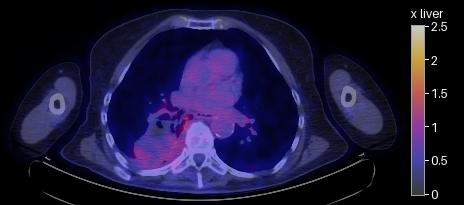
[18F]FDG PET/CT, transverse slice; fused image.
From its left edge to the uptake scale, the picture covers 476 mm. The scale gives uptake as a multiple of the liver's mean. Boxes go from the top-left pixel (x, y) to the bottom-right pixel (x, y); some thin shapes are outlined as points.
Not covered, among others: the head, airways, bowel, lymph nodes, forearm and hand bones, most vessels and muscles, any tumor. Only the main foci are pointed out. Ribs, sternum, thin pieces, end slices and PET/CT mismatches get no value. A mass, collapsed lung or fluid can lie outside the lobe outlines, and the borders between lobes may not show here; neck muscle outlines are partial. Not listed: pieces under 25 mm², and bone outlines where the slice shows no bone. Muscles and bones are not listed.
Thoracic level.
| Structure | Location | Uptake |
|---|---|---|
| left lower lobe | (215, 121) to (294, 171) | mean uptake 0.3 times the liver's |
| right lower lobe | (108, 112) to (182, 167) and (159, 115) to (166, 118) | mean uptake 0.5 times the liver's |
| right middle lobe | (108, 81) to (178, 117) | mean uptake 0.3 times the liver's |
| left upper lobe | (211, 28) to (297, 132) | mean uptake 0.2 times the liver's |
| right upper lobe | (115, 28) to (214, 93) | mean uptake 0.2 times the liver's |
| left atrium | (191, 89) to (231, 112) | mean uptake 0.7 times the liver's |
| aorta | (186, 60) to (214, 85) and (210, 115) to (233, 139) | mean uptake 0.7 times the liver's |
| pulmonary artery | (210, 51) to (235, 76) | mean uptake 0.7 times the liver's |